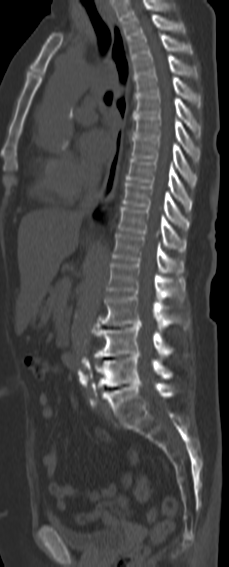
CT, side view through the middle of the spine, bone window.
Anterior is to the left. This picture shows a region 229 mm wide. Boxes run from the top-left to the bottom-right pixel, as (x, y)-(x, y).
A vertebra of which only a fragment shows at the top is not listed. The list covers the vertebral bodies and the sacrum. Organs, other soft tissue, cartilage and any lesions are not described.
Vertebral bodies, top to bottom:
- T1: (115, 2)-(133, 17)
- T2: (122, 19)-(140, 35)
- T3: (128, 38)-(147, 55)
- T4: (133, 57)-(154, 74)
- T5: (136, 76)-(157, 95)
- T6: (136, 96)-(160, 113)
- T7: (135, 117)-(160, 137)
- T8: (133, 138)-(158, 158)
- T9: (129, 162)-(155, 182)
- T10: (125, 183)-(151, 206)
- T11: (120, 210)-(147, 231)
- T12: (114, 234)-(143, 258)
- L1: (108, 264)-(138, 290)
- L2: (106, 297)-(138, 323)
- L3: (102, 327)-(137, 356)
- L4: (101, 357)-(137, 386)
- L5: (108, 384)-(140, 413)
- Sacrum and coccyx: (120, 405)-(202, 557)